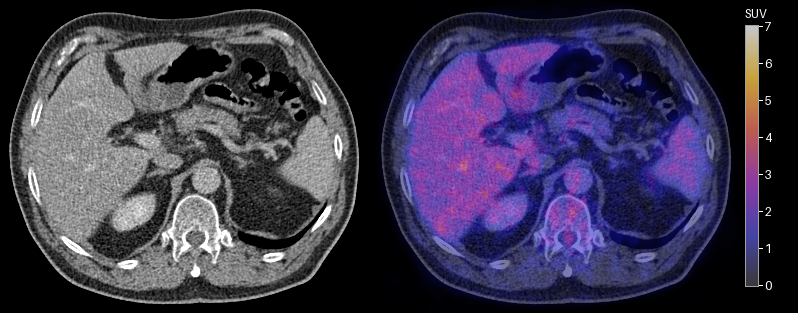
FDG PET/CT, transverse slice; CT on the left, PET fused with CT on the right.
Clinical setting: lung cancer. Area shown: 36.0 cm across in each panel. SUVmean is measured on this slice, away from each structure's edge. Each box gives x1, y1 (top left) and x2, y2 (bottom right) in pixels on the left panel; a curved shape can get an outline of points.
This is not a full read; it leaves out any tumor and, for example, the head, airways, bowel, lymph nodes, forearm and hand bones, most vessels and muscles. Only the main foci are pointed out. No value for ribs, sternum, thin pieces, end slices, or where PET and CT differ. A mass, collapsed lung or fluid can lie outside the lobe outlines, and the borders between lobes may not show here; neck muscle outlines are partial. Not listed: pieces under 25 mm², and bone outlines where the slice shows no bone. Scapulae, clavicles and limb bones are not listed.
Level of the lung bases and upper abdomen.
Outlined structures:
Left adrenal gland: x1=231 y1=156 x2=250 y2=168
Right adrenal gland: x1=147 y1=169 x2=169 y2=177
Right kidney: x1=113 y1=193 x2=155 y2=229; SUVmean 2.0, below the liver
Liver: x1=34 y1=41 x2=187 y2=242; SUVmean 2.4
Left lower lobe: outline 318,215 317,219 314,220 313,222 307,227 306,231 305,231 303,234 302,234 300,237 299,237 298,239 295,241 295,242 291,243 290,245 282,246 281,248 264,248 263,246 257,246 256,245 254,245 253,243 245,242 244,240 242,240 241,238 239,237 239,233 243,233 244,235 256,236 257,238 263,238 264,240 269,240 270,241 287,240 288,238 292,238 293,236 297,235 298,233 299,232 301,232 302,230 305,228 305,227 309,226 310,224 316,219 316,216
Pancreas: x1=176 y1=104 x2=240 y2=137; SUVmean 1.6, below the liver
Spleen: x1=278 y1=116 x2=333 y2=200; SUVmean 2.0, below the liver
Stomach: x1=147 y1=46 x2=236 y2=109; SUVmean 1.0, below the liver
Aorta: x1=191 y1=167 x2=220 y2=192; SUVmean 2.0, below the liver
Inferior vena cava: x1=153 y1=153 x2=181 y2=168; SUVmean 1.8, below the liver
Portal and splenic vein: outline 205,124 213,124 223,129 227,137 240,149 233,151 227,148 220,137 204,128 and x1=133 y1=132 x2=160 y2=148 and x1=256 y1=143 x2=275 y2=155; SUVmean 1.9, below the liver
Left deep back muscles: x1=204 y1=250 x2=267 y2=283; SUVmean 0.7
Right deep back muscles: x1=113 y1=253 x2=189 y2=286; SUVmean 0.8
Vertebrae (parts of two levels): x1=168 y1=195 x2=220 y2=263 and x1=191 y1=264 x2=198 y2=275; SUVmean 2.1
Right ribs: x1=31 y1=103 x2=41 y2=126 and x1=28 y1=169 x2=39 y2=203 and x1=163 y1=234 x2=168 y2=243 and x1=62 y1=238 x2=90 y2=255 and x1=119 y1=261 x2=136 y2=268
Left ribs: x1=313 y1=83 x2=326 y2=103 and x1=334 y1=136 x2=341 y2=158 and x1=311 y1=207 x2=329 y2=231 and x1=221 y1=231 x2=232 y2=245 and x1=262 y1=253 x2=283 y2=262